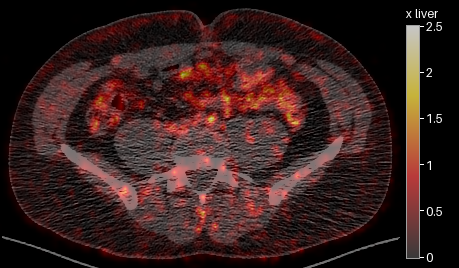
FDG PET/CT, axial view; PET fused with CT.
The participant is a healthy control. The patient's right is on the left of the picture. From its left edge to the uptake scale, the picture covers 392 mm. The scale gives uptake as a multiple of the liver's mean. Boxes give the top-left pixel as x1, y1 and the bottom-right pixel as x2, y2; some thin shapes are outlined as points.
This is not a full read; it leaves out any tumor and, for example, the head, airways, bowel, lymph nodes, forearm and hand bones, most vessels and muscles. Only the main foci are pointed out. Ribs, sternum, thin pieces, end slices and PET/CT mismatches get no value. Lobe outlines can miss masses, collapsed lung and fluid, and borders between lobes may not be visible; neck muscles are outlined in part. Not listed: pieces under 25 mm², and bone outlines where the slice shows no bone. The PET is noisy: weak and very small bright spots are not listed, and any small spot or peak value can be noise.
Level of the iliac crests.
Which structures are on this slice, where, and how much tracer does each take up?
The left common iliac artery is at x1=208 y1=115 x2=221 y2=128. Right common iliac artery: x1=194 y1=112 x2=207 y2=122. Right iliac vein at x1=174 y1=123 x2=182 y2=130. Left deep back muscles x1=211 y1=189 x2=268 y2=240: mean uptake 0.3 times the liver's. The right deep back muscles are at x1=137 y1=191 x2=198 y2=239, mean uptake 0.2 times the liver's. Left gluteus medius at x1=299 y1=188 x2=305 y2=193. Right gluteus medius, x1=80 y1=174 x2=116 y2=200, mean uptake 0.2 times the liver's. The left psoas is at x1=226 y1=117 x2=284 y2=167, mean uptake 0.2 times the liver's. Right psoas x1=116 y1=120 x2=170 y2=171: mean uptake 0.1 times the liver's. Right iliacus: x1=89 y1=154 x2=125 y2=177. The left ilium is at outline 339,137 342,138 341,145 332,159 299,180 278,204 269,202 269,191 274,183 315,160, mean uptake 0.3 times the liver's. Right ilium, outline 62,144 117,180 132,186 136,192 135,208 129,210 105,182 72,162 63,153, mean uptake 0.5 times the liver's. The vertebra is at outline 176,157 221,158 222,167 232,172 238,181 236,187 224,180 214,182 219,170 215,167 186,168 187,182 177,184 172,191 166,187 167,179 148,182 154,175 175,169 and x1=240 y1=174 x2=252 y2=180 and x1=197 y1=189 x2=208 y2=200, mean uptake 0.4 times the liver's.